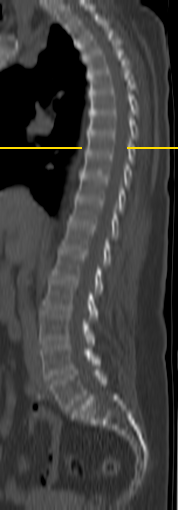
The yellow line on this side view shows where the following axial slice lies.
Level: T8.
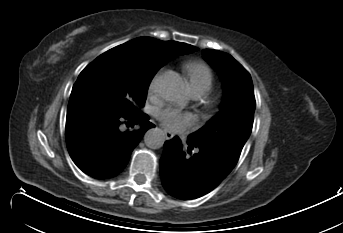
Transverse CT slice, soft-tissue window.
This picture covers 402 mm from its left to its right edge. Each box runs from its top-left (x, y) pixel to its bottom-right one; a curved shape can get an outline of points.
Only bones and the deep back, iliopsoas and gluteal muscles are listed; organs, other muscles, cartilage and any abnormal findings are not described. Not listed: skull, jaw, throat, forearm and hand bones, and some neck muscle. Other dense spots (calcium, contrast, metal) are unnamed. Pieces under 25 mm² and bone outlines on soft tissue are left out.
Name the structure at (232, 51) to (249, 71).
Left 4th rib.
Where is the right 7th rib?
At (60, 109) to (65, 134).
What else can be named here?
Right 5th rib: (74, 61) to (87, 75)
Right deep back muscles: (106, 188) to (130, 200)
Left 6th rib: (252, 119) to (258, 135)
Right 4th rib: (101, 40) to (125, 52)
Left 5th rib: (255, 90) to (260, 106)
Right 6th rib: (64, 83) to (71, 97)
Right scapula: (37, 131) to (53, 156)
Sternum: (172, 31) to (198, 44)
Left 8th rib: outline (217, 188) (210, 197) (194, 206) (181, 205) (161, 198) (159, 195) (161, 193) (165, 197) (183, 203) (199, 199)
T8 vertebra: outline (138, 151) (148, 151) (155, 158) (154, 172) (149, 184) (157, 193) (158, 201) (146, 191) (127, 185) (112, 188) (116, 182) (129, 177) (132, 158)
Left 7th rib: (237, 143) to (249, 168)
Left scapula: (247, 168) to (261, 178)
Right 8th rib: outline (68, 157) (83, 174) (92, 180) (101, 183) (114, 183) (111, 186) (108, 184) (98, 185) (80, 179) (69, 164)
Part of T7: (130, 194) to (135, 204)
Left deep back muscles: (136, 194) to (164, 209)